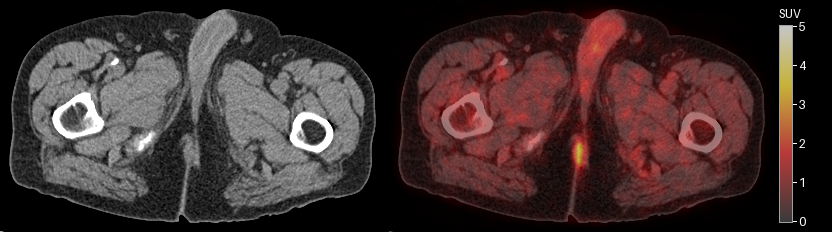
PET/CT with FDG, axial view; CT on the left, PET fused with CT on the right.
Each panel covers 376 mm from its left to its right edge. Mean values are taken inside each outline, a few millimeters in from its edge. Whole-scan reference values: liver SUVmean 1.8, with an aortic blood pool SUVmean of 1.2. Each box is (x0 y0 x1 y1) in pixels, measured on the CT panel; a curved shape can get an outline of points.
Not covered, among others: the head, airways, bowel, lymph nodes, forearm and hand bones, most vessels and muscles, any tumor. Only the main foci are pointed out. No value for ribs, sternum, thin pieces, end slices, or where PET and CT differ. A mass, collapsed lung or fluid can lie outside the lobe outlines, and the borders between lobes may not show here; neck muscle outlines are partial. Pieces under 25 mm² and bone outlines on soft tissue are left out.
Pelvic level.
| Structure | Location | Uptake |
|---|---|---|
| left gluteus maximus | (228 163 330 204) | SUVmean about 0.6 |
| right gluteus maximus | (46 154 144 198) | SUVmean about 0.7 |
| right ischium | (137 132 153 148) | - |
| left femur | (290 112 332 152) | SUVmean about 0.9 |
| right femur | (52 92 103 138) | SUVmean about 1.1 |